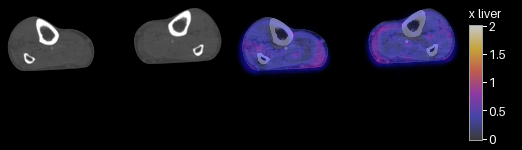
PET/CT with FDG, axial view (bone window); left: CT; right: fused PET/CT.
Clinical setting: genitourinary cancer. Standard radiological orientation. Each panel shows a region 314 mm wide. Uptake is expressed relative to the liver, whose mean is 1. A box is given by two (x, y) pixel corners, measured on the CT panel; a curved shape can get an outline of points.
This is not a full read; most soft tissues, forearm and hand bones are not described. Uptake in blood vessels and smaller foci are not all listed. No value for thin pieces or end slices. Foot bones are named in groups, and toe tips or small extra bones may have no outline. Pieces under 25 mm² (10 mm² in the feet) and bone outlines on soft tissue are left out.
The slice passes through the lower legs.
Left fibula: (193, 44)-(203, 55). The right fibula is at (23, 53)-(34, 63). Left tibia (168, 10)-(191, 37): about 0.2 x liver. The right tibia is at (35, 18)-(59, 46), about 0.2 x liver.